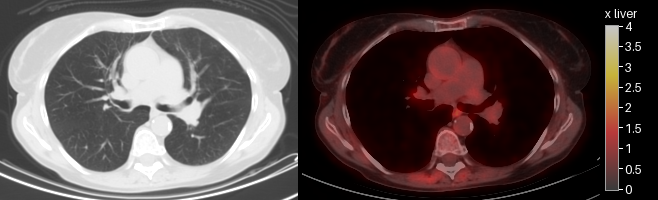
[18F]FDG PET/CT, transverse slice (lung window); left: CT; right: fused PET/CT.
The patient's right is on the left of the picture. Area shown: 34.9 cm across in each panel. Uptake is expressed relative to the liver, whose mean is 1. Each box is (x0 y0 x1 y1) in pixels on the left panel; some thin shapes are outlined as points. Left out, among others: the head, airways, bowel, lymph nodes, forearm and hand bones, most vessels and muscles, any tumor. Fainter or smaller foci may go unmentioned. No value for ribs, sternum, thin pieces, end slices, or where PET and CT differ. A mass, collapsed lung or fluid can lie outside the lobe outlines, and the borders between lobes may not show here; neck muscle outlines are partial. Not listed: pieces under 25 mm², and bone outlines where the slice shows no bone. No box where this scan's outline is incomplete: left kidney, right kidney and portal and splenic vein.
The slice passes through the chest.
| Structure | Location | Uptake |
|---|---|---|
| lower lobe of the left lung | (163 106 250 165) | about 0.2 x liver |
| lower lobe of the right lung | (53 106 150 171) | about 0.2 x liver |
| upper lobe of the left lung | (152 28 251 111) | about 0.2 x liver |
| upper lobe of the right lung | (44 31 150 132) | about 0.2 x liver |
| aorta | (126 47 157 76) and (151 116 170 135) | about 0.8 x liver |
| pulmonary artery | (132 60 180 101) and (186 105 199 121) | about 0.8 x liver |
| left paraspinal muscles | (154 171 184 183) | about 0.9 x liver |
| right paraspinal muscles | (118 172 146 185) | - |
| left scapula | (238 114 270 149) | - |
| right scapula | (24 118 50 149) | - |
| sternum | (132 19 163 31) | - |
| vertebra | (133 130 159 156) and (134 163 162 177) | about 0.8 x liver |
| right ribs | (60 36 82 55) and (40 75 47 88) and (41 107 48 127) and (60 148 88 174) | - |
| left ribs | (221 42 238 58) and (248 70 255 82) and (252 95 256 111) and (221 129 244 162) | - |